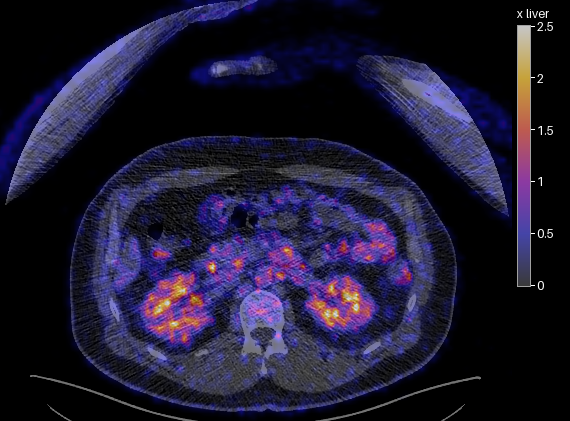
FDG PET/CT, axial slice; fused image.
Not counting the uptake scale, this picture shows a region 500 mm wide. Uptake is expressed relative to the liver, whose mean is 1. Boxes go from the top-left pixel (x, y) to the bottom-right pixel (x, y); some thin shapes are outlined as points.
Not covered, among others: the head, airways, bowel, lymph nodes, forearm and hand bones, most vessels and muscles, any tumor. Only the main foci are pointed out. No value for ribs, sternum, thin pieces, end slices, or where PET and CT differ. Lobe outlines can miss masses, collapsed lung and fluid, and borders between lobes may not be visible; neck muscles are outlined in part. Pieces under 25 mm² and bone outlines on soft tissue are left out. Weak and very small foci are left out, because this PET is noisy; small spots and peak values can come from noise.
The slice passes through the abdomen.
Left kidney (305, 276) to (374, 330): mean uptake 1.4 times the liver's. Right kidney (143, 273) to (211, 339): mean uptake 1.3 times the liver's. Liver at (113, 231) to (142, 292). The pancreas is at (210, 239) to (254, 266), mean uptake 0.7 times the liver's. Aorta, (255, 268) to (272, 287), mean uptake 0.8 times the liver's. The inferior vena cava is at (218, 268) to (241, 282). Left deep back muscles, (272, 346) to (351, 388), mean uptake 0.1 times the liver's. The right deep back muscles are at (180, 351) to (257, 391), mean uptake 0.1 times the liver's. Left psoas at (288, 309) to (291, 323). Right psoas: (229, 311) to (239, 333). Vertebrae (parts of two levels), (240, 291) to (287, 354) and (251, 345) to (260, 353) and (266, 345) to (277, 356) and (261, 365) to (265, 373), mean uptake 0.6 times the liver's. The right ribs are at (109, 298) to (117, 319) and (147, 348) to (165, 359) and (195, 351) to (207, 354). Left ribs at (408, 294) to (414, 310) and (365, 341) to (379, 353).
Increased uptake in or close to the left kidney lies at (324, 310) to (330, 319), (332, 310) to (337, 317) and (343, 293) to (357, 301); highest among them: peak over 2.5 x liver, where the scale ends. Increased uptake in or close to the right kidney lies at (155, 305) to (161, 312), (163, 299) to (169, 305) and (178, 288) to (185, 293); brightest of these: peak over 2.5 x liver, where the scale ends.